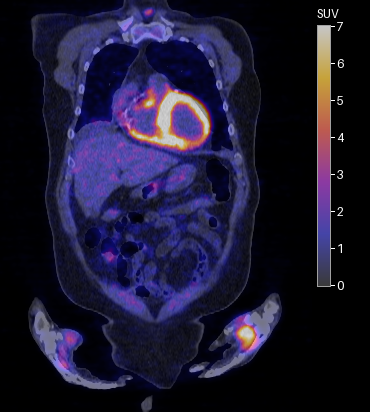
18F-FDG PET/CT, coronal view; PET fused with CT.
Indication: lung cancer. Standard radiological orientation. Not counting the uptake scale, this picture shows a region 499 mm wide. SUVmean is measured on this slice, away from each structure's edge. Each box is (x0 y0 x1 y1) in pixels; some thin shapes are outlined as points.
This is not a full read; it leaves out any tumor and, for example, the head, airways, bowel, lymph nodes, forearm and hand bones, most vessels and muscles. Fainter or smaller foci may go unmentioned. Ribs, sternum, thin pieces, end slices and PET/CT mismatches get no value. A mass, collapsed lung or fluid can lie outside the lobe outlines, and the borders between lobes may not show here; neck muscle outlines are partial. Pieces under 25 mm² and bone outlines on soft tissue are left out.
The plane lies in the front part of the trunk.
Anatomy and uptake:
Gallbladder: (90 208 98 216)
Liver: (74 131 176 216); SUVmean 1.6
Left lower lobe: (212 135 231 149)
Right middle lobe: (76 81 120 130); SUVmean 0.6
Left upper lobe: (147 41 228 138); SUVmean 0.7
Right upper lobe: (86 45 135 81); SUVmean 0.5
Stomach: (165 165 195 192) and (130 182 156 199); SUVmean 1.5
Myocardium: outline 172,94 182,94 190,97 203,112 207,124 207,132 205,138 196,145 185,145 169,138 161,126 161,105; above SUV 7, the top of the scale
Right atrium: (112 84 135 124); SUVmean 1.9
Left ventricle: (171 101 201 139); SUVmean 1.7
Right ventricle: (129 82 189 149); SUVmean 3.5
Pulmonary artery: (148 73 166 83); SUVmean 1.0
Left clavicle: (162 19 171 25)
Right clavicle: (119 17 132 29)
Sternum: (129 21 165 42)
Right ribs: (106 39 111 44) and (93 49 98 53) and (84 62 88 70) and (79 84 83 93) and (75 107 79 115) and (68 129 73 138) and (68 155 73 164)
Left ribs: (181 37 187 40) and (197 45 203 51) and (209 60 213 66) and (216 81 220 89) and (223 101 227 111) and (228 124 234 134)
Focal uptake in or next to an elbow, forearm or hand, at (236 326 255 347): peak above SUV 7, the top of the scale. A focus of increased uptake lies in the lower neck or upper chest, near the midline, at (145 9 151 14); peak SUV 3.7 in this picture.